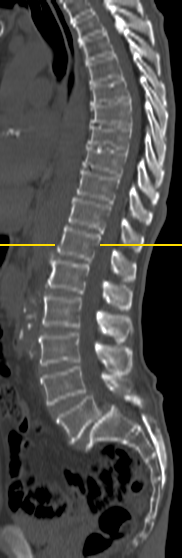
Sagittal CT along the spine; the yellow line, broken over the vertebra, marks the level of the next picture.
The line runs through the body of T12.
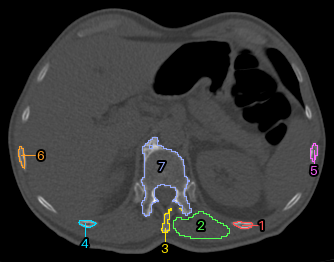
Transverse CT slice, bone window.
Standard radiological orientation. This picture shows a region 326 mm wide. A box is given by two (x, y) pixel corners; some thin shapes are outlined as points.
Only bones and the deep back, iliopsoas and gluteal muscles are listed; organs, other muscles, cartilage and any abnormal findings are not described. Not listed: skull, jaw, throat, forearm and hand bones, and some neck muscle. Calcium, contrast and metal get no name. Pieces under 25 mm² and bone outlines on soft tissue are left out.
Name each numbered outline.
1: left rib
2: left deep back muscles
3: T11 vertebra
4: right rib
5: left rib
6: right rib
7: T12 vertebra
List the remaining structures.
Right deep back muscles: (99, 211)-(158, 238)
Right ribs: (38, 63)-(47, 79) and (22, 106)-(29, 119) and (135, 183)-(141, 200) and (38, 196)-(55, 212)
Left ribs: (292, 63)-(301, 81) and (305, 105)-(311, 118) and (189, 182)-(194, 197) and (284, 192)-(300, 208)